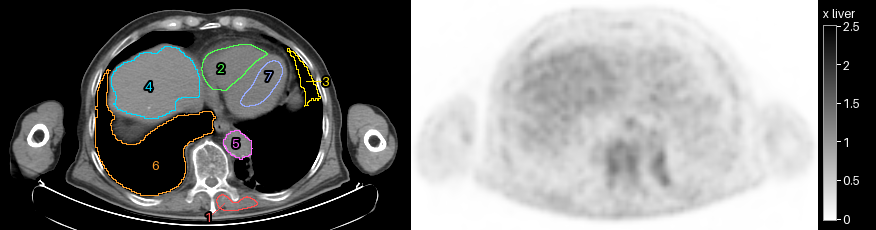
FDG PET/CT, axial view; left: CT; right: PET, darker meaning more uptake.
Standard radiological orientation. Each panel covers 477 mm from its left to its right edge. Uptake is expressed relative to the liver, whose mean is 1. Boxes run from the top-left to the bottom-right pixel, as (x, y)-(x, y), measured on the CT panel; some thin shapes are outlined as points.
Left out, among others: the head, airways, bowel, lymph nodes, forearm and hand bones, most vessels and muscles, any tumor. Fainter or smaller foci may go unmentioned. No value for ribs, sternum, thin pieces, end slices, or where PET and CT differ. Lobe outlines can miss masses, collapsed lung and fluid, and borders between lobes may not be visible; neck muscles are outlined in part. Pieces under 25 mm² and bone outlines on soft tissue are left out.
Lower chest and upper abdomen.
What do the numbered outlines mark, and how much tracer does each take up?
1: left deep back muscles, mean uptake 0.4 times the liver's
2: right ventricle, mean uptake 0.6 times the liver's
3: left upper lobe
4: liver, here 0.9 times the whole liver's mean
5: aorta, mean uptake 0.7 times the liver's
6: right lower lobe, mean uptake 0.4 times the liver's
7: left ventricle
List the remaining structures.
Left lower lobe: (235, 99)-(321, 192); mean uptake 0.5 times the liver's
Right middle lobe: outline (152, 32) (189, 33) (192, 34) (192, 41) (187, 46) (166, 41) (157, 42) (118, 61) (111, 69) (108, 68) (125, 48)
Myocardium: outline (268, 54) (280, 57) (287, 67) (287, 81) (281, 96) (273, 108) (261, 116) (247, 119) (233, 114) (225, 102) (226, 91)
Right atrium: (205, 90)-(211, 96)
Inferior vena cava: (176, 98)-(202, 113); mean uptake 0.7 times the liver's
Right deep back muscles: (170, 194)-(208, 210); mean uptake 0.4 times the liver's
Left humerus: (363, 129)-(385, 153); mean uptake 0.2 times the liver's
Right humerus: (28, 123)-(48, 146); mean uptake 0.2 times the liver's
Sternum: (202, 23)-(218, 28)
Vertebrae (parts of two levels): (186, 142)-(238, 202) and (210, 199)-(215, 212); mean uptake 1.1 times the liver's
Right ribs: (112, 36)-(133, 55) and (92, 71)-(101, 95) and (89, 116)-(94, 135) and (92, 152)-(103, 175) and (125, 192)-(161, 205)
Left ribs: (296, 49)-(312, 68) and (316, 79)-(326, 101) and (322, 118)-(327, 136) and (309, 152)-(322, 176) and (259, 190)-(292, 200)